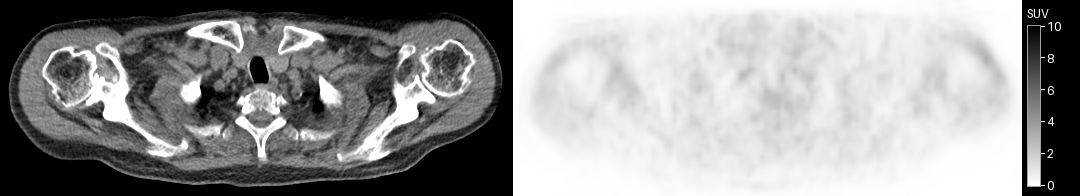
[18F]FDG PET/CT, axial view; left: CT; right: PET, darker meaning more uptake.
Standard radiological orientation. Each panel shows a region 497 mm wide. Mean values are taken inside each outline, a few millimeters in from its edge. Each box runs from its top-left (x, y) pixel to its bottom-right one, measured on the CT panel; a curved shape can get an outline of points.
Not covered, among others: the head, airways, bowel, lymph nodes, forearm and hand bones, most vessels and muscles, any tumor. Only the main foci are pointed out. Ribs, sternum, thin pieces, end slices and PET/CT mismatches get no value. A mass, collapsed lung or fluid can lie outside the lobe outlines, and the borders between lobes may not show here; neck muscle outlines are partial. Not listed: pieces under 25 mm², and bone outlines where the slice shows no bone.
The slice passes through the thoracic inlet.
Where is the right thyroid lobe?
At (233, 48) to (258, 67).
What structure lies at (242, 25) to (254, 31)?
Sternum.
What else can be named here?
Right ribs: (181, 83) to (199, 102) and (195, 125) to (221, 134)
Right deep back muscles: (221, 129) to (253, 158); SUVmean 0.9
Right scapula: outline (101, 43) (115, 51) (123, 70) (128, 87) (124, 101) (132, 119) (145, 132) (170, 145) (174, 149) (170, 156) (152, 153) (154, 144) (143, 135) (120, 121) (107, 119) (101, 102) (84, 103) (99, 76) (111, 79) (119, 75) (114, 62) (97, 51); SUVmean 1.5
Left clavicle: (278, 26) to (322, 53); SUVmean 1.6
Left deep back muscles: (268, 132) to (296, 158); SUVmean 1.2
Left ribs: (320, 78) to (339, 105) and (299, 130) to (328, 139)
Right clavicle: (189, 21) to (243, 51); SUVmean 1.3
Left humerus: (421, 40) to (473, 96); SUVmean 1.0
Right humerus: (43, 47) to (98, 106); SUVmean 0.7
Vertebrae (parts of two levels): (241, 89) to (279, 113) and outline (238, 117) (244, 117) (255, 128) (265, 128) (277, 119) (285, 120) (284, 125) (267, 135) (264, 142) (265, 159) (258, 156) (254, 135) (235, 122) and (285, 126) to (297, 138) and (223, 131) to (230, 136); SUVmean 2.1
Left thyroid lobe: (259, 48) to (287, 72); SUVmean 1.7
Left scapula: outline (416, 75) (435, 100) (432, 103) (420, 102) (415, 118) (387, 133) (383, 138) (386, 144) (381, 149) (387, 152) (384, 155) (374, 159) (358, 156) (357, 150) (374, 128) (395, 112) (396, 84) (406, 85) and (401, 46) to (414, 57); SUVmean 1.3